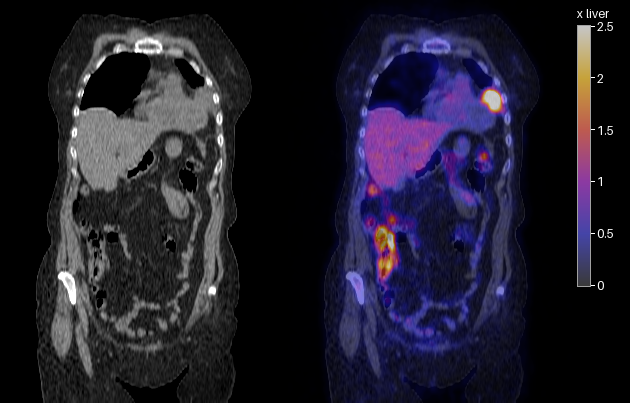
PET/CT with FDG, coronal slice; left: CT; right: fused PET/CT.
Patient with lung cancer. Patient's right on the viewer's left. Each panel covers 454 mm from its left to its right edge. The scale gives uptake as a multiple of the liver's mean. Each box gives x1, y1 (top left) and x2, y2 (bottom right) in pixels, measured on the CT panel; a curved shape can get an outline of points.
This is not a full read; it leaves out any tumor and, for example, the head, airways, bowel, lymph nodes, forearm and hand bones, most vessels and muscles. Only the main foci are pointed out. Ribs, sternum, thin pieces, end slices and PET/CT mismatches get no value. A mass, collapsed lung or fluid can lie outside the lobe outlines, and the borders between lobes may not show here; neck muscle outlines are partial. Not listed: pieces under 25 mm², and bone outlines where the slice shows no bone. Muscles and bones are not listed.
The plane lies in the front part of the trunk.
The liver is at x1=76 y1=106 x2=161 y2=190, mean uptake on this slice 1.0 times the whole liver's mean. Right middle lobe x1=91 y1=75 x2=140 y2=115: mean uptake 0.2 times the liver's. The left upper lobe is at x1=176 y1=59 x2=203 y2=86. Right upper lobe, x1=98 y1=53 x2=148 y2=83, mean uptake 0.3 times the liver's. Stomach x1=122 y1=150 x2=156 y2=180: mean uptake 0.5 times the liver's. Myocardium x1=175 y1=97 x2=206 y2=130: peak uptake 2.0 times the liver's mean. Right atrium at x1=136 y1=91 x2=145 y2=108. Left ventricle at x1=185 y1=106 x2=201 y2=124. The right ventricle is at x1=144 y1=78 x2=187 y2=130, mean uptake 0.7 times the liver's.
Focal uptake in the chest, left of the midline, next to the myocardium and a left rib, at x1=194 y1=91 x2=213 y2=108: peak above 2.5 times the liver's mean, the top of the scale.
Further areas of uptake in the abdomen or pelvis: x1=89 y1=228 x2=106 y2=249 and x1=98 y1=259 x2=102 y2=268; brightest of these: peak above 2.5 times the liver's mean, the top of the scale.